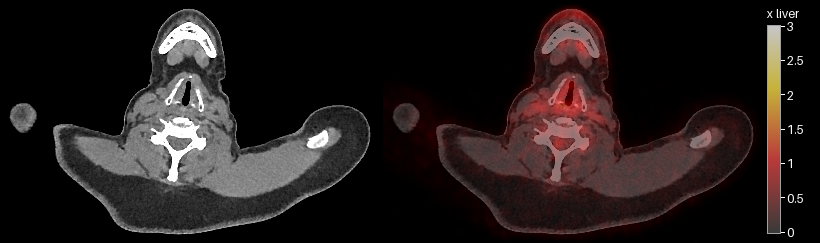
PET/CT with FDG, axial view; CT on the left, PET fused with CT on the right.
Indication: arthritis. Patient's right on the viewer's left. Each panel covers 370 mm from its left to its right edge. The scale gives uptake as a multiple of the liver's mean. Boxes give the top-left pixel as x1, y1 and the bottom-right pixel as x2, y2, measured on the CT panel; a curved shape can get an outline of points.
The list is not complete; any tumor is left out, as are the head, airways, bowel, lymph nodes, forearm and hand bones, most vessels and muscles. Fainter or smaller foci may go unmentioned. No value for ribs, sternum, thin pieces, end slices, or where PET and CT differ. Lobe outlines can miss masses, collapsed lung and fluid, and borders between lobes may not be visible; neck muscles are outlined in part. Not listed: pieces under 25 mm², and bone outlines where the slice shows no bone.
Level of the lower cervical spine.
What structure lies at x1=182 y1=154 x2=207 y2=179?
Left deep back muscles (part), mean uptake 0.3 times the liver's.
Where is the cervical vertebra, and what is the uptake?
Outline 158,119 167,125 170,122 186,122 193,127 202,125 196,133 200,138 206,138 205,149 189,150 173,169 166,148 150,141 150,138 161,135 150,128 164,129; mean uptake 0.4 times the liver's.
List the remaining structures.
Left clavicle: x1=301 y1=128 x2=328 y2=147
Right deep back muscles (part): x1=140 y1=149 x2=164 y2=173; mean uptake 0.2 times the liver's